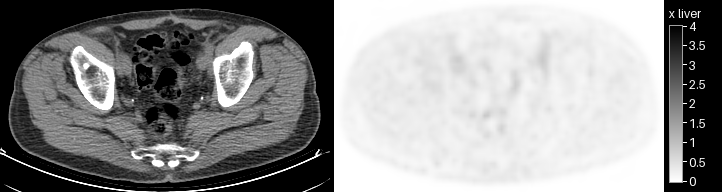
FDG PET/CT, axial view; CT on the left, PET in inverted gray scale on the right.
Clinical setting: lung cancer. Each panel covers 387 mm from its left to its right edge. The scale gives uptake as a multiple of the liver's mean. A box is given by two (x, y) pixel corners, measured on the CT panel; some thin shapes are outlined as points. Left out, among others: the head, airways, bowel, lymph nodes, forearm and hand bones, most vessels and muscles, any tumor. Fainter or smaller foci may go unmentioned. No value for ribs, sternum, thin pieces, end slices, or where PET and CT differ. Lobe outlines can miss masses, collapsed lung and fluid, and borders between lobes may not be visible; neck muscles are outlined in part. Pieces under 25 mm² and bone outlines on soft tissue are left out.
Pelvic level.
| Structure | Location | Uptake |
|---|---|---|
| left external iliac artery | (204, 43)-(213, 61) | - |
| right external iliac artery | (116, 50)-(124, 74) | - |
| left external iliac vein | (196, 54)-(207, 70) | - |
| right external iliac vein | (124, 59)-(131, 75) | - |
| left gluteus maximus | (199, 116)-(294, 165) | mean uptake 0.2 times the liver's |
| right gluteus maximus | (37, 119)-(133, 167) | mean uptake 0.3 times the liver's |
| left gluteus medius | (236, 53)-(302, 123) | mean uptake 0.3 times the liver's |
| right gluteus medius | (24, 65)-(72, 123) | mean uptake 0.3 times the liver's |
| left gluteus minimus | (243, 47)-(275, 103) | mean uptake 0.2 times the liver's |
| right gluteus minimus | outline (51, 57) (60, 60) (68, 79) (87, 100) (89, 108) (78, 106) (58, 89) (47, 64) | mean uptake 0.3 times the liver's |
| left iliopsoas | (216, 27)-(265, 54) | mean uptake 0.3 times the liver's |
| right iliopsoas | (57, 35)-(114, 67) | mean uptake 0.3 times the liver's |
| left ilium | (214, 42)-(253, 106) | mean uptake 0.2 times the liver's |
| right ilium | (70, 46)-(113, 109) | mean uptake 0.4 times the liver's |
| sacrum | (132, 145)-(198, 166) | mean uptake 0.2 times the liver's |